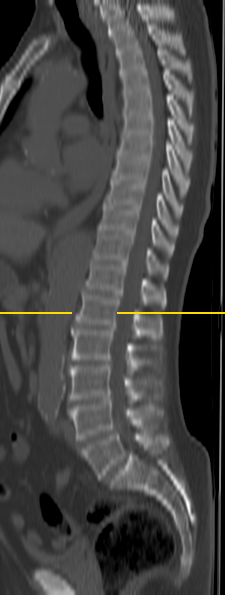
The yellow line on this side view shows where the following axial slice lies.
The slice is at L1.
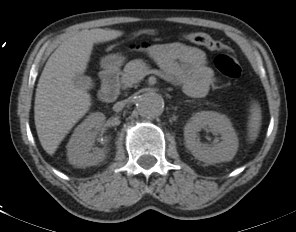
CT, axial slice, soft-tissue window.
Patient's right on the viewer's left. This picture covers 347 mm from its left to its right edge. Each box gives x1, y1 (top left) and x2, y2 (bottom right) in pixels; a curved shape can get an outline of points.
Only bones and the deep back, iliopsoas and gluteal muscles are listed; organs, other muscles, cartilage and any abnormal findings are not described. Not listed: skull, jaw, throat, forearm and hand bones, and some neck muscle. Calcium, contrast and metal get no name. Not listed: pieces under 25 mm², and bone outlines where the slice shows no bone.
| Structure | Location |
|---|---|
| L1 | x1=115 y1=123 x2=179 y2=177 |
| left rib 10 | x1=268 y1=123 x2=272 y2=134 |
| left rib 11 | x1=230 y1=167 x2=244 y2=175 |
| right rib 10 | x1=27 y1=124 x2=32 y2=143 |
| right rib 11 | x1=53 y1=169 x2=67 y2=179 |
| left paraspinal muscles | x1=153 y1=171 x2=213 y2=206 |
| right paraspinal muscles | x1=79 y1=176 x2=142 y2=208 |
| left psoas muscle | x1=170 y1=139 x2=175 y2=156 |
| right psoas muscle | x1=116 y1=145 x2=123 y2=160 |